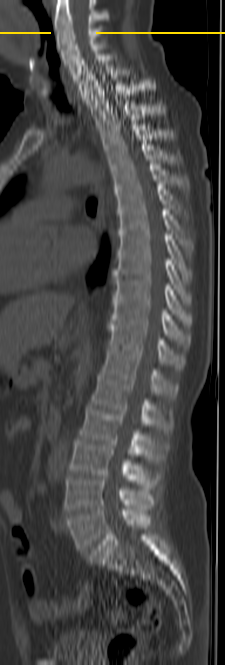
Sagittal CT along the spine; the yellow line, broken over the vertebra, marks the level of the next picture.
The slice is at C3.
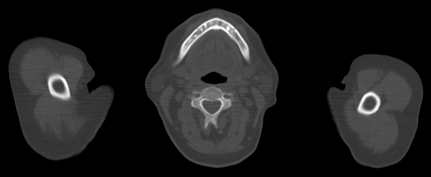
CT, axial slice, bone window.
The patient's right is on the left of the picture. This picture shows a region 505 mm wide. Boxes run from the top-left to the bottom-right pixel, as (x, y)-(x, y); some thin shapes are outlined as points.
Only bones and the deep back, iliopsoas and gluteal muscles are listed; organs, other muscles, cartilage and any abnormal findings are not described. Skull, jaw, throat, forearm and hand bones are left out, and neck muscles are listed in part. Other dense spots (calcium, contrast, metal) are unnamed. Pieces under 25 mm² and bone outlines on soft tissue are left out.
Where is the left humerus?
At (357, 91)-(380, 115).
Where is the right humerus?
At (47, 73)-(70, 100).
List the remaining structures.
C3 vertebra: (190, 87)-(233, 127)